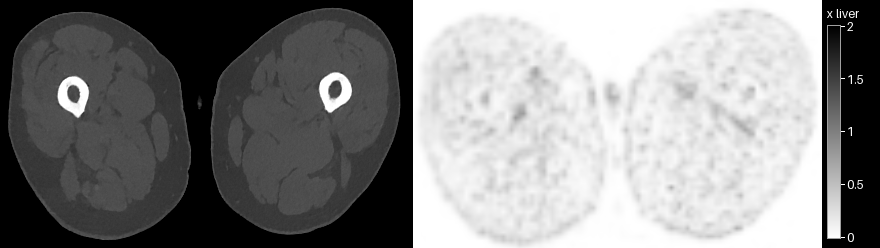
FDG PET/CT, axial view (bone window); CT on the left, PET in inverted gray scale on the right.
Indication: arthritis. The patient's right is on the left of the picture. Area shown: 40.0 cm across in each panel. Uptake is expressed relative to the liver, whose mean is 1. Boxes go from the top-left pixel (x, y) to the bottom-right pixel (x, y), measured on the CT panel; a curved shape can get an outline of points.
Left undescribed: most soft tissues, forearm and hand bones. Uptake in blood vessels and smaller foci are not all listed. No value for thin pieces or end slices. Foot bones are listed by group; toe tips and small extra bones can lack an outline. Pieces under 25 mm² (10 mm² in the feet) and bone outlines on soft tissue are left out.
The slice passes through the thighs.
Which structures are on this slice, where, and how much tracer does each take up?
Left femur (318, 71) to (353, 111): mean uptake 0.2 times the liver's. The right femur is at (56, 74) to (89, 116), mean uptake 0.2 times the liver's.